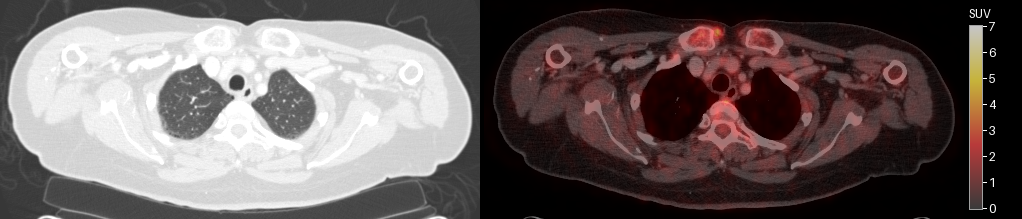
PET/CT with FDG, transverse slice (lung window); left: CT; right: fused PET/CT.
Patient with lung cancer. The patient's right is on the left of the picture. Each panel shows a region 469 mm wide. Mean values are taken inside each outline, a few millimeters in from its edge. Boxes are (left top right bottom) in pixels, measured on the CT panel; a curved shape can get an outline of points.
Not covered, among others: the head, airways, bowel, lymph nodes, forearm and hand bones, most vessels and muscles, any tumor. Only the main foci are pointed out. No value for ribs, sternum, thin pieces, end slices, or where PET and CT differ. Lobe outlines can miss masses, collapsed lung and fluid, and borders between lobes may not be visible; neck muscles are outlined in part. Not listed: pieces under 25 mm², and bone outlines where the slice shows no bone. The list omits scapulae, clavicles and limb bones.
Chest.
Outlined structures:
Left upper lobe: (252 69 316 139); SUVmean 0.5
Right upper lobe: (157 65 233 139); SUVmean 0.5
Left deep back muscles: (243 143 269 164); SUVmean 0.7
Right deep back muscles: (201 142 234 165); SUVmean 0.7
Vertebrae (parts of two levels): (226 102 254 119) and outline 230,120 236,122 229,126 229,133 235,139 243,138 247,131 244,123 248,123 257,134 262,135 269,147 264,148 254,141 246,141 235,147 226,139 215,139 214,135 220,134
Right ribs: (172 57 196 70) and (147 94 154 108) and (216 115 225 127) and (153 132 173 144)
Left ribs: (295 75 313 90) and (318 114 326 125) and outline 254,119 273,135 297,143 299,147 287,148 273,144 255,128
A focus of increased uptake lies in the chest, near the midline, at (230 29 236 36); peak SUV 3.9 in this picture.